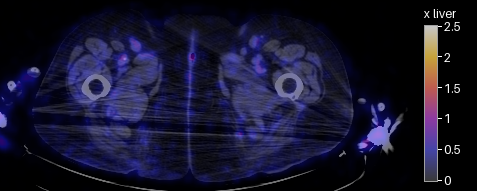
18F-FDG PET/CT, axial slice; fused image.
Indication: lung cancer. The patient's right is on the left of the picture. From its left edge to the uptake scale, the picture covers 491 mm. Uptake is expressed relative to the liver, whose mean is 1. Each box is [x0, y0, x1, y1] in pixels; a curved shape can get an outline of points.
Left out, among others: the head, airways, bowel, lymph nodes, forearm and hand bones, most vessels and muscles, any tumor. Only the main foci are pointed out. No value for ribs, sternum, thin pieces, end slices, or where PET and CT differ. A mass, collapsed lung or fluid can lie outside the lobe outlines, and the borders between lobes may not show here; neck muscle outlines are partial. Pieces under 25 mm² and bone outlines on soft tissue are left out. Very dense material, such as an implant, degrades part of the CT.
Upper thighs.
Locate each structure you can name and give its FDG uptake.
[{"structure": "left gluteus maximus", "location": "[252, 114, 293, 157]", "uptake": "mean uptake 0.2 times the liver's"}, {"structure": "right gluteus maximus", "location": "[89, 121, 125, 155]", "uptake": "mean uptake 0.2 times the liver's"}, {"structure": "left femur", "location": "[275, 73, 302, 100]", "uptake": "mean uptake 0.2 times the liver's"}, {"structure": "right femur", "location": "[82, 74, 109, 100]", "uptake": "mean uptake 0.2 times the liver's"}]